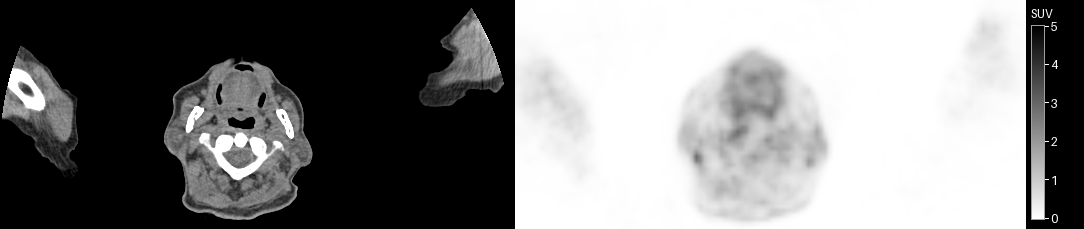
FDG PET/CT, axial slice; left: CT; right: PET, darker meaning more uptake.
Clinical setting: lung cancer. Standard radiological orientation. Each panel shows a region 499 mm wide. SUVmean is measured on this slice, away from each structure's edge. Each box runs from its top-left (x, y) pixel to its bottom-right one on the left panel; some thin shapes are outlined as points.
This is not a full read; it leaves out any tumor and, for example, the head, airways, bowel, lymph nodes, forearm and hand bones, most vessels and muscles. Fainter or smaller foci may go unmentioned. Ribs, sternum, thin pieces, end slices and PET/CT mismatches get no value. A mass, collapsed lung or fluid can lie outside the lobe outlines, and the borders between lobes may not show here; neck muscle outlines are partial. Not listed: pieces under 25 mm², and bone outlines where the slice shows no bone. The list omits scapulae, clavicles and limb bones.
Level of the upper cervical spine.
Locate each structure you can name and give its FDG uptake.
Cervical vertebrae (parts of two levels): outline (203, 133) (210, 135) (208, 142) (212, 149) (220, 135) (233, 138) (230, 148) (220, 154) (235, 169) (243, 169) (258, 160) (251, 146) (252, 137) (265, 143) (267, 157) (256, 169) (235, 179) (218, 163) (215, 153) (200, 142) and (235, 133) to (247, 146) and (272, 141) to (282, 151)
A focus of increased uptake lies at the level of the upper neck, right of the midline, next to the spine, at (218, 130) to (226, 136); SUV up to 2.8 here. Focal uptake at the level of the upper neck, right of the midline, in front of the spine, at (221, 107) to (228, 116): SUV up to 2.7 here. There is a focus of increased uptake at the level of the upper neck, left of the midline, in front of the spine (SUV up to 2.7 here), at (251, 109) to (257, 115). Uptake next to a vertebra can come from degenerative change or muscle, though infection, inflammation or a tumor can look alike.